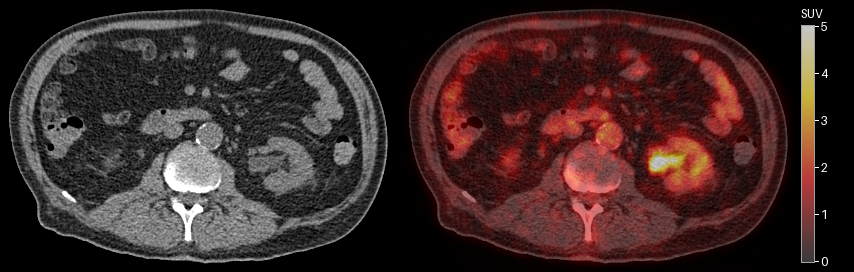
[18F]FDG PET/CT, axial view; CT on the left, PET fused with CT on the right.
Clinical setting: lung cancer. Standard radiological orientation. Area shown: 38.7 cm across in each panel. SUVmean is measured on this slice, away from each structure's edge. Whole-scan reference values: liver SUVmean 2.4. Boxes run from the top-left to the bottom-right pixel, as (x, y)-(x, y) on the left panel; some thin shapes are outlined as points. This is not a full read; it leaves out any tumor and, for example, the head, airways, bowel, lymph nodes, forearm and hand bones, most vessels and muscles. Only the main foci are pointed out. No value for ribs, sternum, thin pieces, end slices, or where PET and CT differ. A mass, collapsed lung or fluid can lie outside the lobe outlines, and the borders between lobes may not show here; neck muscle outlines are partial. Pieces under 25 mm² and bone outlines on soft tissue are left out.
The slice passes through the abdomen.
Anatomy and uptake:
- Left kidney: (263, 137)-(313, 192); SUVmean 2.3, similar to the liver
- Aorta: (195, 122)-(222, 149); SUVmean 2.1, similar to the liver
- Inferior vena cava: (165, 123)-(184, 138); SUVmean 1.8, below the liver
- Left deep back muscles: (194, 207)-(270, 247); SUVmean 0.7
- Right deep back muscles: (95, 204)-(181, 244); SUVmean 0.7
- Left psoas: (218, 163)-(236, 195); SUVmean 0.7
- Right psoas: (142, 159)-(162, 192); SUVmean 0.8
- Vertebra: outline (168, 167) (173, 168) (174, 179) (178, 182) (198, 188) (208, 187) (208, 190) (194, 192) (193, 190) (172, 189) (165, 178) and outline (174, 204) (182, 205) (188, 211) (194, 205) (199, 205) (202, 208) (201, 212) (195, 213) (191, 219) (190, 239) (185, 238) (185, 222) (172, 206)
- Right rib: (63, 191)-(74, 201)
Increased uptake in or close to the left kidney lies at (251, 155)-(278, 169); peak above SUV 5, the top of the scale.